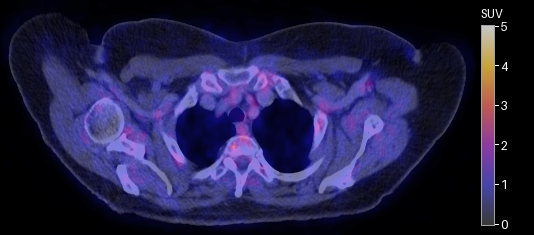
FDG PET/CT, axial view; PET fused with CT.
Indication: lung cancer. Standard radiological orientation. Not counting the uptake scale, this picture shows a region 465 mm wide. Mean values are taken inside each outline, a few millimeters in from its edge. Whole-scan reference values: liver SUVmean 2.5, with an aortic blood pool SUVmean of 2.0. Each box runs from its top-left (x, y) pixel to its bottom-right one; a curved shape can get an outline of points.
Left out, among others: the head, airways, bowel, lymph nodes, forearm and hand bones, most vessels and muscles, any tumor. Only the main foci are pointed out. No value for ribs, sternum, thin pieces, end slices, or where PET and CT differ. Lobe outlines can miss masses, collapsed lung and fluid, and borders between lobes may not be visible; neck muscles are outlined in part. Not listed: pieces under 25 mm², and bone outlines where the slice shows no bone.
Level of the thoracic inlet.
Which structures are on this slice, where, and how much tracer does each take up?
Left upper lobe (253, 100) to (312, 172): SUVmean about 0.5, well below the liver. Right upper lobe (178, 106) to (233, 164): SUVmean about 0.5, well below the liver. Left deep back muscles (245, 174) to (270, 195): SUVmean about 1.1. Right deep back muscles (210, 173) to (235, 193): SUVmean about 0.9. Left clavicle: (253, 71) to (268, 88). Right clavicle (198, 73) to (221, 92): SUVmean about 1.3. Right humerus, (84, 98) to (124, 145), SUVmean about 0.8. Left scapula outline (369, 114) (381, 119) (382, 128) (367, 139) (354, 166) (353, 183) (345, 187) (329, 184) (320, 191) (322, 180) (345, 166) (356, 153): SUVmean about 1.1. Right scapula outline (122, 133) (132, 141) (144, 143) (142, 156) (165, 174) (171, 185) (169, 195) (166, 183) (147, 164) (107, 148) and (115, 163) to (137, 193): SUVmean about 1.2. Sternum at (217, 66) to (257, 84). The vertebrae (parts of two levels) are at (225, 136) to (258, 155) and (225, 159) to (234, 167) and (248, 159) to (271, 181) and (211, 167) to (225, 178) and (231, 168) to (247, 195), SUVmean about 1.8. Right ribs at (174, 86) to (197, 116) and (164, 134) to (184, 161) and (196, 155) to (223, 178). The left ribs are at (278, 77) to (301, 104) and (314, 113) to (326, 147) and outline (259, 150) (264, 160) (273, 169) (284, 174) (300, 173) (321, 159) (321, 161) (303, 178) (282, 179) (273, 176) (262, 166) (257, 156).